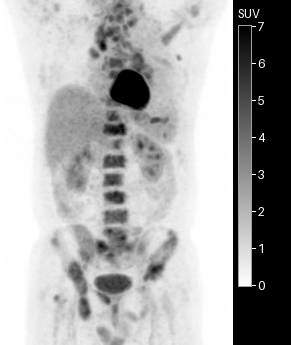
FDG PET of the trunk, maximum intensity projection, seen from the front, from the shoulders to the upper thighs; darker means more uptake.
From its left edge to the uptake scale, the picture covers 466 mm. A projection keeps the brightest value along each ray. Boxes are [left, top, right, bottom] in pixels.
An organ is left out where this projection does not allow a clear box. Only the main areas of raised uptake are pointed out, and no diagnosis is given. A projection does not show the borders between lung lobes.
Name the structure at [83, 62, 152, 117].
Heart, peak over SUV 7, where the scale ends.
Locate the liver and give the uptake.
At [42, 84, 139, 173]; projected value about SUV 2.5.
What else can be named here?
Left kidney: [129, 133, 168, 188]; peak SUV 5.5 in this picture
Right kidney: [61, 140, 97, 200]; peak SUV 4.5 in this picture
Urinary bladder: [93, 272, 131, 305]; peak SUV 5.7 in this picture
An area of increased uptake lies in the chest, right of the midline, covering [94, 15, 108, 53]; peak over SUV 7, where the scale ends. There is a focus of increased uptake over the spine (peak SUV 6.9 in this picture), at [102, 122, 126, 137]. There is a focus of increased uptake in the lower neck, near the midline (peak SUV 5.5 in this picture), at [109, 0, 133, 17]. Increased uptake in the chest, left of the midline covers [110, 35, 153, 86] (peak SUV 5.5 in this picture). There is a focus of increased uptake in the chest, left of the midline (peak SUV 5.3 in this picture), at [149, 116, 168, 123]. There is a focus of increased uptake over the left clavicle (peak SUV 5.1 in this picture), at [125, 20, 134, 27]. At the edge of a vertebra, degenerative change or muscle can take up FDG; infection, inflammation or a tumor can look the same.